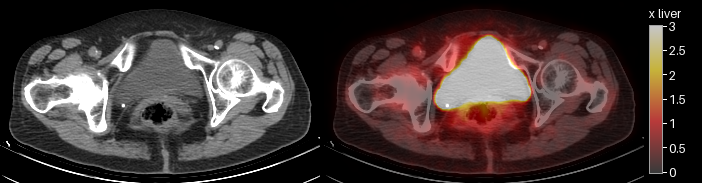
FDG PET/CT, axial slice; left: CT; right: fused PET/CT.
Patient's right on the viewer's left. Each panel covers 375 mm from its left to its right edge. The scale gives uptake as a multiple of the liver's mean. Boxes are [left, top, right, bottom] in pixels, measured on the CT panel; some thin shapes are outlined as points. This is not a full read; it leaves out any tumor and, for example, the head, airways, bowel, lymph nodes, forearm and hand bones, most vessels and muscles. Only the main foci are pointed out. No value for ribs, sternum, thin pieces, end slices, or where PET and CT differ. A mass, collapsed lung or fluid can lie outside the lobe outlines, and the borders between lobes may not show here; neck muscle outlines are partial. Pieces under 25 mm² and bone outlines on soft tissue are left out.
Pelvis.
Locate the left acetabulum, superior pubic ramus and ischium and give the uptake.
Outline 180,46 219,62 211,82 216,88 221,88 239,100 215,126 210,124 213,105 203,73 185,64; mean uptake 0.3 times the liver's.
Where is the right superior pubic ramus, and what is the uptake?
At [112, 43, 134, 71]; mean uptake 1.0 times the liver's.
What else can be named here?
Right femur: [24, 73, 95, 112]; mean uptake 0.3 times the liver's
Urinary bladder: [117, 41, 200, 97]; peak above 3 times the liver's mean, the top of the scale
Left gluteus maximus: [181, 115, 277, 159]; mean uptake 0.3 times the liver's
Right gluteus maximus: outline 43,119 69,122 95,139 139,145 146,150 147,155 139,159 81,148 59,136; mean uptake 0.3 times the liver's
Left iliopsoas: [226, 41, 250, 57]; mean uptake 0.2 times the liver's
Right acetabulum and ischium: [79, 78, 107, 131]; mean uptake 0.3 times the liver's
Left femur: [216, 59, 283, 112]; mean uptake 0.2 times the liver's
Left femoral artery: [214, 40, 222, 49]
Left femoral vein: [207, 45, 213, 50]
Right femoral artery: [88, 47, 96, 55]
Right iliopsoas: [57, 54, 82, 70]; mean uptake 0.4 times the liver's
On PET there is increased uptake at [111, 36, 206, 109], in or next to the urinary bladder (peak above 3 times the liver's mean, the top of the scale).